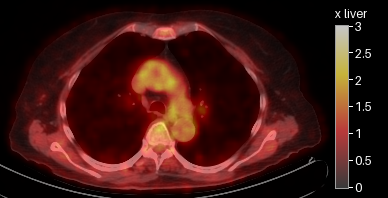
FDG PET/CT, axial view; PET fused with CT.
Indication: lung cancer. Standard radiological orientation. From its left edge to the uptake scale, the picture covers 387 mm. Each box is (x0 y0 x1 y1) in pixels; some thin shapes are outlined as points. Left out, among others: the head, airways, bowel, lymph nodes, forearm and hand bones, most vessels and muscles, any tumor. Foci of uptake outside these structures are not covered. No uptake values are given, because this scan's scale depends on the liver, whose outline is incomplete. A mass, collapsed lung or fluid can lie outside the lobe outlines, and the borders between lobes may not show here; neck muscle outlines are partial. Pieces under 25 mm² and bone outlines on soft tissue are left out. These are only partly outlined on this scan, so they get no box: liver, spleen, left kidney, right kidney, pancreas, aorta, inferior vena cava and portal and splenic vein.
Chest.
Labeled structures:
- Lower lobe of the left lung: (178 139 229 165)
- Lower lobe of the right lung: (84 128 145 163)
- Upper lobe of the left lung: (170 32 258 154)
- Upper lobe of the right lung: (66 33 162 147)
- Pulmonary artery: (174 95 189 114)
- Left paraspinal muscles: (162 159 183 172)
- Right paraspinal muscles: (136 159 154 172)
- Left scapula: (229 131 275 170)
- Right scapula: outline 54,142 57,142 61,146 74,163 86,169 95,171 100,177 73,164 61,151 53,150 51,146
- Sternum: (153 27 175 40)
- Vertebrae (parts of two levels): (146 123 170 145) and (147 149 154 154) and (163 150 169 154) and (144 153 171 169)
- Right ribs: (69 73 78 88) and (61 104 65 118) and (64 127 73 142) and outline 144,140 147,144 144,152 134,163 125,168 99,169 82,156 85,155 108,165 121,164 141,149
- Left ribs: (246 69 257 82) and (260 96 264 110) and (251 120 260 136) and outline 172,142 175,150 185,160 196,166 215,166 232,159 227,165 214,172 201,172 185,167 178,160 170,148